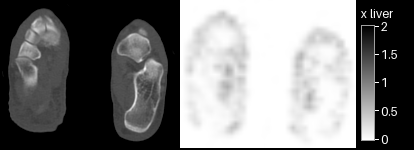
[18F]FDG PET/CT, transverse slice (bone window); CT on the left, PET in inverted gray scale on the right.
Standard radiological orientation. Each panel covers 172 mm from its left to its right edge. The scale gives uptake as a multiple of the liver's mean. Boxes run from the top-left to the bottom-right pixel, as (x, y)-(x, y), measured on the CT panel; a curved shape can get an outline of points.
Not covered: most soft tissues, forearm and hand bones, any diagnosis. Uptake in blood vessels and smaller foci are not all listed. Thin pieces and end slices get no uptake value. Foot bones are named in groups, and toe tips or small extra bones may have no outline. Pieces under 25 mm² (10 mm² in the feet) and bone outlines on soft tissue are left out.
Ankle or foot level.
Outlined structures:
Left tarsal bones: (117, 27)-(162, 132); about 0.1 x liver
Right tarsal bones: (16, 15)-(60, 96); about 0.1 x liver